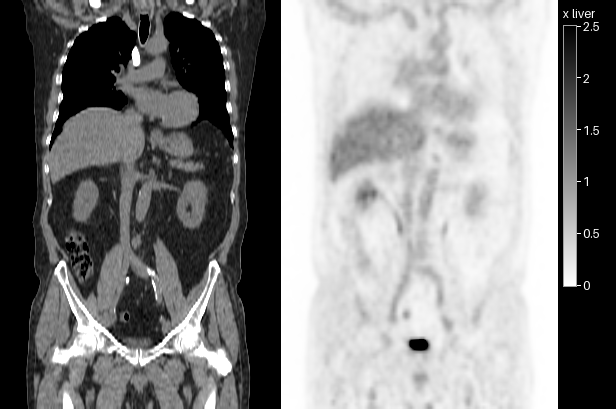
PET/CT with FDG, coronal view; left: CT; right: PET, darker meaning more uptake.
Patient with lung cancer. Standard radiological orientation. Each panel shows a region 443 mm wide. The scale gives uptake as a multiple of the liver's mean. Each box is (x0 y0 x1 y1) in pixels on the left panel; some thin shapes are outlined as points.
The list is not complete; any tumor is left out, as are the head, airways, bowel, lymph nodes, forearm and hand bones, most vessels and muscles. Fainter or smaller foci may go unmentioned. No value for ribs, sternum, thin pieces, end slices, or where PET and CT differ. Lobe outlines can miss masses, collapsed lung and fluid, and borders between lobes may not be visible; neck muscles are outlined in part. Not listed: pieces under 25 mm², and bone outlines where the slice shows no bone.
The plane lies in the middle of the trunk.
| Structure | Location | Uptake |
|---|---|---|
| left adrenal gland | (168 172 170 177) | - |
| urinary bladder | (122 337 149 349) | peak over 2.5 x liver, where the scale ends |
| left kidney | (176 178 206 227) | - |
| right kidney | (72 178 98 221) | - |
| liver | (49 106 144 183) | mean uptake on this slice 1.1 times the whole liver's mean |
| left lower lobe | outline 199,116 220,116 221,119 228,119 228,124 233,134 231,146 221,127 213,124 212,121 208,121 207,118 202,118 201,121 198,121 | - |
| right lower lobe | outline 67,94 74,94 75,97 126,97 127,102 121,108 114,108 113,105 87,105 86,108 75,111 74,115 69,115 68,118 64,119 61,130 55,134 49,146 62,100 | mean uptake 0.3 times the liver's |
| right middle lobe | (62 78 123 96) | mean uptake 0.2 times the liver's |
| left upper lobe | (164 12 228 118) | mean uptake 0.2 times the liver's |
| right upper lobe | (62 16 135 83) | mean uptake 0.2 times the liver's |
| pancreas | (175 162 204 171) | - |
| stomach | (155 134 193 158) | mean uptake 0.7 times the liver's |
| left thyroid lobe | (151 9 153 18) | - |
| myocardium | outline 173,91 190,91 191,94 197,97 199,103 197,118 195,121 191,121 190,124 185,124 184,127 166,127 165,124 162,124 162,122 182,122 183,119 191,115 191,100 187,96 171,96 | - |
| left atrium | (134 87 169 118) | mean uptake 0.7 times the liver's |
| left ventricle | (163 97 191 121) | mean uptake 0.7 times the liver's |
| aorta | (136 181 151 221) and (146 37 166 52) | mean uptake 0.8 times the liver's |
| left iliac artery | (147 269 161 305) | - |
| left external iliac artery | (160 315 165 321) | - |
| right iliac artery | outline 121,284 122,289 119,293 118,299 116,300 113,309 115,315 114,317 114,315 110,311 111,303 114,302 118,287 120,287 | - |
| left iliac vein | (134 265 149 277) | - |
| left external iliac or femoral vein | (162 322 170 333) | - |
| right common iliac vein | (119 262 129 286) | - |
| right iliac vein | (107 312 113 327) | - |
| inferior vena cava | (120 150 137 258) and (124 109 141 133) | mean uptake 0.8 times the liver's |
| portal and splenic vein | (171 159 180 164) | - |
| pulmonary artery | (123 59 164 80) | mean uptake 0.7 times the liver's |
| left gluteus medius | (216 278 234 342) | mean uptake 0.3 times the liver's |
| right gluteus medius | (35 278 58 349) | mean uptake 0.3 times the liver's |
| left gluteus minimus | (204 293 217 346) | mean uptake 0.2 times the liver's |
| right gluteus minimus | (59 287 71 339) | mean uptake 0.4 times the liver's |
| left iliopsoas | (156 244 206 327) and (193 365 206 383) | mean uptake 0.3 times the liver's |
| right iliopsoas | outline 114,247 120,247 121,250 116,296 107,309 105,324 97,324 88,309 80,302 76,293 73,292 71,281 79,292 83,293 84,297 96,297 106,256 109,255 and (71 362 84 383) | mean uptake 0.3 times the liver's |
| left ilium, acetabulum and pubic bone | outline 214,259 217,262 219,274 214,281 201,315 198,333 185,334 180,352 161,352 160,355 150,358 146,364 140,364 140,350 155,350 171,331 174,331 185,321 185,318 195,303 198,302 207,286 209,265 | mean uptake 0.4 times the liver's |
| right hip bone | outline 59,262 64,262 66,277 74,296 77,297 88,314 91,315 93,321 100,325 101,328 105,328 117,343 121,343 121,346 126,347 127,350 136,350 136,364 129,361 124,355 120,355 119,352 103,352 102,349 97,349 97,343 88,333 81,333 80,330 77,330 77,318 67,299 67,293 55,274 | mean uptake 0.5 times the liver's |
| left clavicle | (186 0 193 2) | - |
| right clavicle | (90 0 99 8) | - |
| left femur | (181 334 231 377) and (204 387 214 408) | mean uptake 0.2 times the liver's |
| right femur | (52 331 96 364) and (63 390 72 408) | mean uptake 0.3 times the liver's |
| right ribs | (97 16 105 21) and (79 25 87 30) and (67 41 72 46) and (61 56 66 65) and (56 75 61 83) and (58 94 61 102) and (53 112 58 121) and (47 134 50 146) and (45 165 47 171) | - |
| left ribs | (183 12 192 18) and (202 22 210 27) and (215 34 220 40) and (221 47 225 55) and (224 62 228 68) and (225 81 229 90) and (226 103 231 111) and (232 128 236 136) and (234 153 236 161) | - |